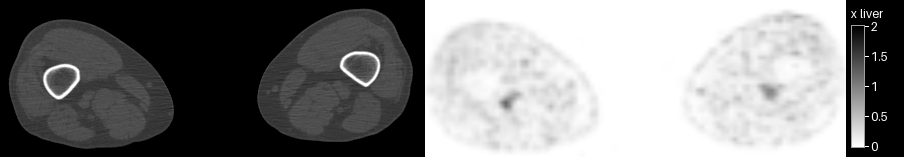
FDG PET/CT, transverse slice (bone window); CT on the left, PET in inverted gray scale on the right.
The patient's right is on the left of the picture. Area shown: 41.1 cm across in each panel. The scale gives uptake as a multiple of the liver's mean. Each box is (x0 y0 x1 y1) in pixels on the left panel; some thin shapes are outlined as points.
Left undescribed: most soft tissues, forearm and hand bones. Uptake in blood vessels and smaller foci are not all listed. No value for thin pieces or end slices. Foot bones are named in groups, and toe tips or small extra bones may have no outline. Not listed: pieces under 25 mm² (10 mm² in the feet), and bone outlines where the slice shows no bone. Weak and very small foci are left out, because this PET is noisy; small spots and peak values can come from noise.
Thighs.
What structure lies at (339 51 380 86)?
Left femur, about 0.1 x liver.
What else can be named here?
Right femur: (42 63 80 99); about 0.1 x liver